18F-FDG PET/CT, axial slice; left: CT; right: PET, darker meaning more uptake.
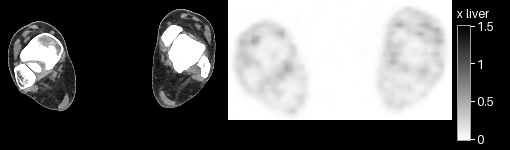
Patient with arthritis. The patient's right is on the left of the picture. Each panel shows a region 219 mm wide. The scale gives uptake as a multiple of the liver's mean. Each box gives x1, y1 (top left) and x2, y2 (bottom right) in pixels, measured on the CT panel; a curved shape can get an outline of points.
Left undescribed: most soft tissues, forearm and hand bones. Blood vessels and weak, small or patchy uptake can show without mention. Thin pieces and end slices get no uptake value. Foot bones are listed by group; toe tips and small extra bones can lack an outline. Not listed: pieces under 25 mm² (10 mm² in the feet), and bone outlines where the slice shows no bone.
Ankle or foot level.
On this slice:
- Left fibula: x1=196 y1=53 x2=210 y2=76
- Right fibula: x1=15 y1=63 x2=37 y2=87; about 0.1 x liver
- Left tibia: x1=162 y1=25 x2=186 y2=47
- Right tibia: x1=19 y1=33 x2=63 y2=73; about 0.1 x liver
- Left tarsal bones: x1=168 y1=31 x2=204 y2=70; about 0.1 x liver
- Right tarsal bones: x1=25 y1=57 x2=46 y2=75